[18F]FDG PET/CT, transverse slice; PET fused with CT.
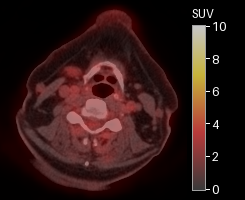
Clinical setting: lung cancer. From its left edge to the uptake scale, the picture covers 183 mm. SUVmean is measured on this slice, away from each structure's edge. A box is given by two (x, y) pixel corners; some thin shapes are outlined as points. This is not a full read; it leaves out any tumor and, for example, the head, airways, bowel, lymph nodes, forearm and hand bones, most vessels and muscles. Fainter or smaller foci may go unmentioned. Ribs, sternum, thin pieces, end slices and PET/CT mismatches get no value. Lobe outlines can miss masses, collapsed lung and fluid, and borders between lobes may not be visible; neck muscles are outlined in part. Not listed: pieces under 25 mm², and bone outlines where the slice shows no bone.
Level of the middle cervical spine.
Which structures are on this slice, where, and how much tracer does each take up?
[{"structure": "cervical vertebrae (parts of two levels)", "location": "(85, 100)-(106, 111) and (82, 109)-(89, 116) and (67, 112)-(92, 132) and (96, 118)-(120, 131)"}]